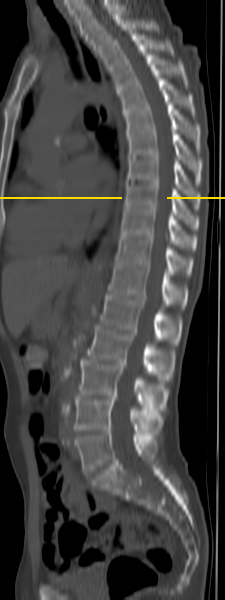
Sagittal CT along the spine; the yellow line, broken over the vertebra, marks the level of the next picture.
The slice is at T9.
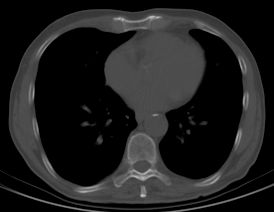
Transverse CT slice, bone window.
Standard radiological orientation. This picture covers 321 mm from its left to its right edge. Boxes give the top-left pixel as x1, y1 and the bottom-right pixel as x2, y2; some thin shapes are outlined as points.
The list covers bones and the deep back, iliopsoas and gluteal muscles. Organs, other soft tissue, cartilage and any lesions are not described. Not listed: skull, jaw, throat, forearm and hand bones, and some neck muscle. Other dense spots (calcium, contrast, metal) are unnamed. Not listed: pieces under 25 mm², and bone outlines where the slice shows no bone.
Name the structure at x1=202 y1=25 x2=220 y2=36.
Left 5th rib.
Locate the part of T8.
At x1=140 y1=186 x2=145 y2=196.
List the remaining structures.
Left 7th rib: x1=243 y1=92 x2=248 y2=109
Left 8th rib: x1=234 y1=129 x2=241 y2=149
T9 vertebra: x1=127 y1=133 x2=156 y2=165 and x1=113 y1=169 x2=170 y2=186
Right 7th rib: x1=32 y1=118 x2=38 y2=139
Left 6th rib: x1=238 y1=56 x2=245 y2=74
Right 5th rib: x1=36 y1=36 x2=56 y2=58
Right 9th rib: x1=76 y1=183 x2=103 y2=192
Right 8th rib: x1=42 y1=155 x2=55 y2=177
Right deep back muscles: x1=111 y1=180 x2=138 y2=196
Left 9th rib: x1=193 y1=172 x2=221 y2=186
Left deep back muscles: x1=147 y1=180 x2=181 y2=194
Sternum: x1=122 y1=17 x2=150 y2=30
Right 6th rib: x1=29 y1=84 x2=33 y2=104